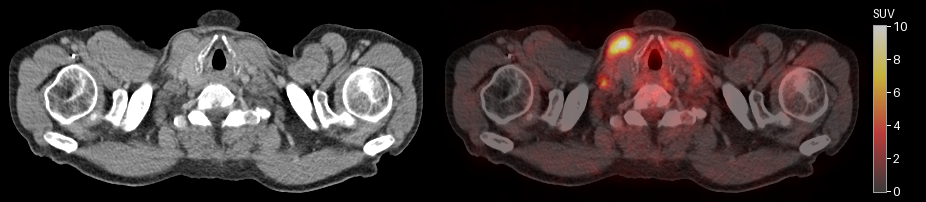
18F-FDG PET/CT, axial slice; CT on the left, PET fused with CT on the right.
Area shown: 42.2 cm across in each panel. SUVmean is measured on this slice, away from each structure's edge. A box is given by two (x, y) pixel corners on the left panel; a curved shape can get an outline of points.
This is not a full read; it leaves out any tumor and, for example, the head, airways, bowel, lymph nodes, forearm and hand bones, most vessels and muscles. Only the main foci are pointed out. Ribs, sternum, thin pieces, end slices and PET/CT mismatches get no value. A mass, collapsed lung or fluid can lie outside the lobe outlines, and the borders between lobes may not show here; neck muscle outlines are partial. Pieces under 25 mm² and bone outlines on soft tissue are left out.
Level of the lower cervical spine.
Left deep back muscles (part), (225, 127)-(253, 155), SUVmean 0.9. The right deep back muscles (part) are at (179, 127)-(210, 153), SUVmean 1.1. The left clavicle is at (287, 83)-(318, 128), SUVmean 0.3. Right clavicle (120, 83)-(151, 130): SUVmean 0.3. Left humerus (343, 68)-(391, 122): SUVmean 0.8. The right humerus is at (44, 65)-(97, 123), SUVmean 0.3. Left scapula (314, 92)-(361, 129) and (364, 135)-(393, 155): SUVmean 0.4. Right scapula, (85, 91)-(127, 128) and (45, 132)-(76, 152), SUVmean 0.4. The vertebrae (parts of two levels) are at (182, 86)-(234, 109) and (229, 110)-(259, 123) and (188, 112)-(210, 124) and (222, 116)-(238, 126) and (174, 116)-(184, 126), SUVmean 2.4. Left rib at (258, 109)-(269, 116).
There is a focus of increased uptake in the lower neck, right of the midline, in front of the spine (peak above SUV 10, the top of the scale), at (169, 32)-(199, 62). Increased uptake in the lower neck, left of the midline, in front of the spine covers (206, 37)-(266, 83) (peak SUV 6.1 in this picture). Focal uptake in the lower neck, far right of the midline, at (162, 74)-(173, 87): peak SUV 5.8 in this picture. A focus of increased uptake lies in the lower neck, left of the midline, next to the spine, at (224, 68)-(235, 90); peak SUV 4.4 in this picture. There is a focus of increased uptake in the lower neck, near the midline, in front of the spine (peak SUV 3.0 in this picture), at (208, 73)-(213, 79).